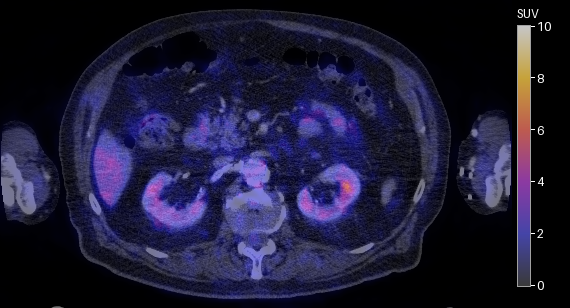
FDG PET/CT, axial view; fused image.
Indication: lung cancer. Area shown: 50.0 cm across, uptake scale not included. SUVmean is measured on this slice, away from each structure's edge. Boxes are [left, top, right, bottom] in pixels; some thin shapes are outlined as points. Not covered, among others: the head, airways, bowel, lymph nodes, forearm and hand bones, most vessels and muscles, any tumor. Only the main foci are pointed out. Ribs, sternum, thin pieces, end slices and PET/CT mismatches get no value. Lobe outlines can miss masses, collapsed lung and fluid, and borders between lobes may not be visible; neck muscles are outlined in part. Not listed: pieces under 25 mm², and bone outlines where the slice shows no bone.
Abdominal level.
| Structure | Location | Uptake |
|---|---|---|
| left kidney | [297, 164, 359, 221] | SUVmean 3.3 |
| right kidney | [141, 173, 207, 226] | SUVmean 3.0 |
| liver | [94, 128, 133, 206] | SUVmean 2.8 |
| pancreas | [214, 102, 245, 149] | SUVmean 1.6 |
| spleen | [380, 178, 396, 206] | - |
| aorta | [241, 159, 268, 184] | SUVmean 2.4 |
| inferior vena cava | [214, 156, 231, 166] | - |
| left deep back muscles | [264, 247, 339, 280] | SUVmean 0.9 |
| right deep back muscles | [175, 252, 250, 278] | SUVmean 0.8 |
| right psoas | [220, 222, 228, 237] | - |
| left humerus | [486, 145, 510, 206] | SUVmean 0.9 |
| right humerus | [1, 154, 34, 213] | SUVmean 0.8 |
| vertebrae (parts of two levels) | [232, 188, 268, 203] and [266, 222, 279, 232] and [269, 241, 274, 251] and [238, 242, 243, 252] and [243, 247, 271, 278] | - |
| right ribs | [89, 195, 100, 214] and [147, 248, 166, 257] | - |
| left ribs | [414, 181, 424, 201] and [349, 244, 371, 252] | - |
On PET there is increased uptake at [343, 183, 349, 191], in or next to the left kidney (peak SUV 6.3 in this picture).